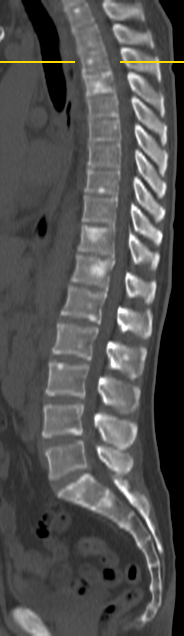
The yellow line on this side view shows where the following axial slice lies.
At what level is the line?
The line crosses the T4 vertebral body.
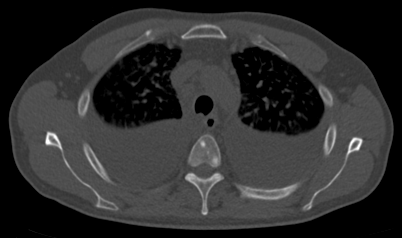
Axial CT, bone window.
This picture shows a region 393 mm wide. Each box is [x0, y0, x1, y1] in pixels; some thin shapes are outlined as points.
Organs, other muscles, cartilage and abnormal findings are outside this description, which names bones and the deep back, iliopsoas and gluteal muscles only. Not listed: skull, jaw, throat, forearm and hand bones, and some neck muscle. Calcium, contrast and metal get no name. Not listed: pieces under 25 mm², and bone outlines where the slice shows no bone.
| Structure | Location |
|---|---|
| T4 vertebra | [189, 135, 220, 166] and outline 187,175 201,179 223,176 209,188 205,202 206,214 201,212 202,198 198,188 184,178 |
| left 2nd rib | [254, 36, 288, 59] |
| left 3rd rib | [318, 85, 331, 106] |
| left 4th rib | [323, 125, 334, 155] |
| left 5th rib | [235, 183, 296, 198] |
| right 2nd rib | [115, 31, 151, 59] |
| right 3rd rib | [78, 90, 88, 116] |
| right 4th rib | outline 84,143 87,143 93,151 97,161 102,165 103,170 113,183 106,181 94,169 84,152 |
| sternum | [181, 23, 225, 39] |
| left scapula | outline 353,137 362,139 359,149 349,154 336,178 314,197 308,209 303,209 313,194 326,185 340,169 348,144 |
| right scapula | outline 48,131 57,135 64,156 77,176 102,197 113,202 116,209 96,205 95,194 71,172 60,150 46,145 45,136 |
| left deep back muscles | [211, 185, 240, 210] |
| right deep back muscles | [166, 185, 199, 210] |